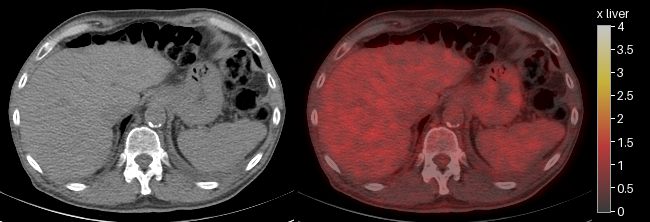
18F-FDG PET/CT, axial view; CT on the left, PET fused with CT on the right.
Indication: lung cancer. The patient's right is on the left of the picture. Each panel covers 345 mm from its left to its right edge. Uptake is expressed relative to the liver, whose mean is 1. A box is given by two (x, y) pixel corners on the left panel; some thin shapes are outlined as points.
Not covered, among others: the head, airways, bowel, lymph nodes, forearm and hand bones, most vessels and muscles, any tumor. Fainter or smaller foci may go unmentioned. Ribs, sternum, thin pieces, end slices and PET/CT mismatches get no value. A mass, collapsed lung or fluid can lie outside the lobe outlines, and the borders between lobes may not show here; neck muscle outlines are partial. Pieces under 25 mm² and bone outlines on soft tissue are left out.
The slice passes through the abdomen.
Liver (21, 43)-(171, 178): mean uptake on this slice 1.0 times the whole liver's mean. Right lower lobe at (122, 119)-(127, 128). Spleen (177, 119)-(266, 172): mean uptake 0.9 times the liver's. Stomach (154, 61)-(223, 124): mean uptake 0.9 times the liver's. Aorta (145, 105)-(166, 126): mean uptake 0.8 times the liver's. The inferior vena cava is at (112, 106)-(127, 118). Left deep back muscles (151, 175)-(197, 200): mean uptake 0.5 times the liver's. Right deep back muscles, (88, 175)-(138, 200), mean uptake 0.5 times the liver's. The vertebrae (parts of two levels) are at (124, 127)-(162, 181) and (129, 170)-(157, 193), mean uptake 0.8 times the liver's. Right ribs: (37, 43)-(50, 59) and (18, 73)-(26, 87) and (13, 110)-(18, 124) and (27, 156)-(40, 172) and (66, 184)-(86, 190). The left ribs are at (248, 39)-(261, 54) and (268, 74)-(275, 88) and (273, 108)-(279, 124) and (246, 153)-(261, 169) and (197, 183)-(217, 188).